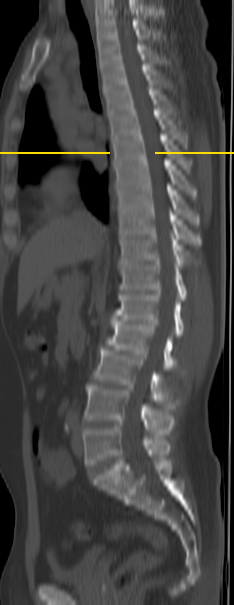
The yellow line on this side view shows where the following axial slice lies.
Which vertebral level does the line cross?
The slice is at T7.
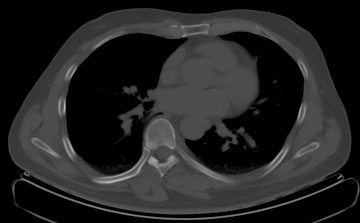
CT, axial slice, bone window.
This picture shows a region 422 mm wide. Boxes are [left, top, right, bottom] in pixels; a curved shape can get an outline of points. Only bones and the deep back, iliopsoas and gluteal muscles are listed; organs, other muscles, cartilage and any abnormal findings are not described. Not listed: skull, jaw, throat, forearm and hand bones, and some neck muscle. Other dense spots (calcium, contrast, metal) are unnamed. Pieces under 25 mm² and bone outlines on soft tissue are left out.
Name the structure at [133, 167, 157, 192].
Right paraspinal muscles.
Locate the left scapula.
At [294, 142, 319, 157].
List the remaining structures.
Right rib 8: outline 145,148 148,156 136,174 108,183 93,180 116,176 128,171 140,160
Right rib 6: [58, 97, 64, 117]
Left paraspinal muscles: [166, 165, 209, 190]
Left rib 4: [258, 30, 276, 41]
Left rib 6: [297, 104, 305, 124]
Right scapula: [32, 138, 58, 156]
Right rib 7: [63, 137, 75, 160]
T7: [146, 118, 175, 149] and [148, 158, 178, 176]
Left rib 8: outline 179,148 193,161 227,180 220,180 201,171 181,155
Left rib 7: [262, 146, 288, 176]
Right rib 5: [65, 65, 75, 80]
Right rib 4: [93, 33, 119, 49]
Part of T8: [148, 157, 156, 161]
Sternum: [179, 23, 209, 36]
Left rib 5: [298, 60, 307, 78]